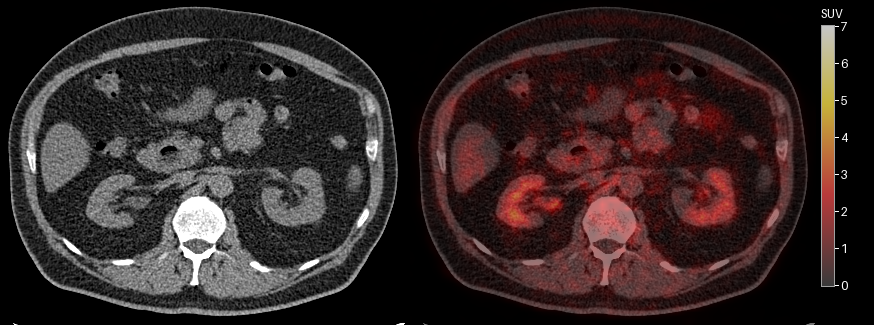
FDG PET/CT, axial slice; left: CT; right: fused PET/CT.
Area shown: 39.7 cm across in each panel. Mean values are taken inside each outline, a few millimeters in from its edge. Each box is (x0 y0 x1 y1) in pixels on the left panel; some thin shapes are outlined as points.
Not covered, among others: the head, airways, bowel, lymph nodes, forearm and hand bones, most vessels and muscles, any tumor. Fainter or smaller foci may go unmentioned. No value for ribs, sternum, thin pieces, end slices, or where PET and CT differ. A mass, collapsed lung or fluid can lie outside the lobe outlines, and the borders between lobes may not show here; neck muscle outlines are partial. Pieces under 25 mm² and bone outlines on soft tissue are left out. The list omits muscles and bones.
Abdominal level.
Left kidney (262 167 324 224): SUVmean 1.8. Right kidney (87 175 135 227): SUVmean 2.3. Liver (40 122 89 192): SUVmean 1.0. The pancreas is at (165 133 200 169), SUVmean 1.3. Spleen: (351 168 360 186). The stomach is at (164 87 215 121). The aorta is at (208 173 232 197), SUVmean 1.2. Inferior vena cava: (173 170 193 181).